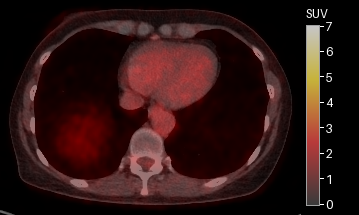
FDG PET/CT, axial view; PET fused with CT.
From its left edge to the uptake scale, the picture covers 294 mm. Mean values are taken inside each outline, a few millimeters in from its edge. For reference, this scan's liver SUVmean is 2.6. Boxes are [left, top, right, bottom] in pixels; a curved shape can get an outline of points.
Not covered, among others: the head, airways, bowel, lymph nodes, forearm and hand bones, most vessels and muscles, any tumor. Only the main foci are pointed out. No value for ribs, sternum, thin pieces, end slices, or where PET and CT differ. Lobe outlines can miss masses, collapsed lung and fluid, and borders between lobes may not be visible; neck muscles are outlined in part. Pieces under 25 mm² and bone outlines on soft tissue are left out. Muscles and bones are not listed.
The slice passes through the chest.
[{"structure": "lower lobe of the left lung", "location": "[164, 78, 268, 177]", "uptake": "mean SUV 0.5, well below the liver"}, {"structure": "lower lobe of the right lung", "location": "[35, 47, 147, 178]", "uptake": "mean SUV 0.6, well below the liver"}, {"structure": "middle lobe of the right lung", "location": "[51, 30, 130, 55]", "uptake": "mean SUV 0.3, well below the liver"}, {"structure": "upper lobe of the left lung", "location": "[200, 30, 262, 85]", "uptake": "mean SUV 0.3, well below the liver"}, {"structure": "heart muscle", "location": "outline 194,45 208,46 218,55 216,82 199,102 184,108 170,107 159,99 157,88 175,61"}, {"structure": "right atrium", "location": "[125, 71, 141, 90]"}, {"structure": "left ventricle", "location": "[171, 50, 213, 98]", "uptake": "mean SUV 1.8, below the liver"}, {"structure": "right ventricle", "location": "[129, 42, 193, 90]", "uptake": "mean SUV 1.6, below the liver"}, {"structure": "aorta", "location": "[151, 110, 174, 135]", "uptake": "mean SUV 1.8, below the liver"}, {"structure": "IVC", "location": "[120, 92, 143, 109]", "uptake": "mean SUV 1.5, below the liver"}]